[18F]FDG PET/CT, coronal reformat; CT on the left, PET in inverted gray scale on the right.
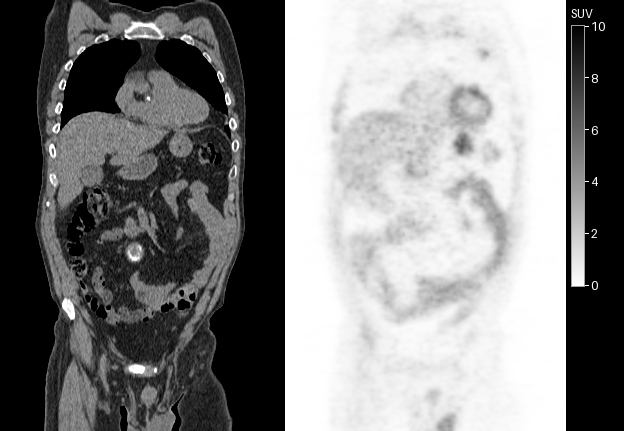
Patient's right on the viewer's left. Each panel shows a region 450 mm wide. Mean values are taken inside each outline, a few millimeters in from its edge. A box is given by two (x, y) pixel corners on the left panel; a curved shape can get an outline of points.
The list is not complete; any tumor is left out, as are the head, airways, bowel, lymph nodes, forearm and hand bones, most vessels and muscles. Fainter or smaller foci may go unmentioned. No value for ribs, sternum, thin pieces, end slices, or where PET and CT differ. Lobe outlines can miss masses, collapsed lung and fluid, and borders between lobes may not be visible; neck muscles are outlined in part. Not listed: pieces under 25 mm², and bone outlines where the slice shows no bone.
The plane lies in the front part of the trunk.
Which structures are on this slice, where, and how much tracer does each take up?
Outlined structures:
Gallbladder: (80, 167)-(102, 186); mean SUV 1.7
Liver: (56, 112)-(168, 207); mean SUV 2.0
Middle lobe of the right lung: (61, 84)-(119, 123); mean SUV 0.5
Upper lobe of the left lung: (156, 39)-(226, 113) and (225, 126)-(229, 136); mean SUV 0.5
Upper lobe of the right lung: (65, 39)-(138, 89); mean SUV 0.5
Stomach with its contents: (120, 152)-(156, 179) and (169, 135)-(192, 156); mean SUV 3.0; in or next to it: SUV up to 6.5 here
Heart muscle: (165, 88)-(208, 125); mean SUV 3.7
Right atrium: (114, 81)-(138, 117); mean SUV 1.7
Left ventricle: (175, 94)-(203, 119); mean SUV 2.2
Right ventricle: (136, 75)-(180, 128); mean SUV 1.7
Aorta: (131, 245)-(140, 258) and (139, 88)-(144, 91)
Right femoral artery: (100, 354)-(105, 376)
Portal or splenic vein: (108, 152)-(113, 153)
Pulmonary artery: (149, 71)-(166, 76)
Right iliopsoas muscle: (73, 320)-(91, 363); mean SUV 1.6
Left pubic bone near the pubic tubercle: (153, 367)-(157, 372)
Right iliac bone: (61, 298)-(74, 319); mean SUV 0.8
Right pubic bone near the pubic tubercle: (127, 364)-(144, 372)
Sternum: (125, 22)-(161, 38)
Right ribs: (95, 36)-(108, 42) and (78, 47)-(84, 53) and (65, 60)-(72, 70) and (59, 79)-(65, 89) and (56, 103)-(61, 113) and (53, 124)-(58, 132) and (49, 144)-(55, 156) and (50, 172)-(54, 185)
Left ribs: (181, 36)-(193, 44) and (203, 52)-(210, 63) and (217, 71)-(222, 81) and (225, 94)-(229, 104) and (228, 118)-(235, 130) and (232, 139)-(238, 151) and (228, 165)-(235, 175)
Focal uptake in the left lung field, in or next to the upper lobe of the left lung, at (197, 51)-(202, 55): SUV up to 3.6 here.
There is also increased uptake at (196, 189)-(204, 198) (SUV up to 4.3 here), outside the named organs.